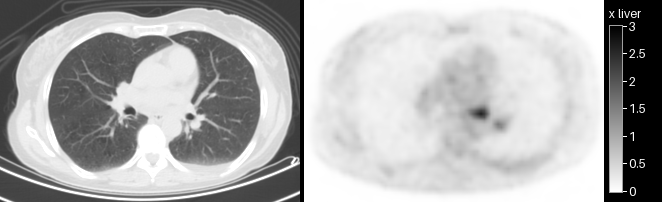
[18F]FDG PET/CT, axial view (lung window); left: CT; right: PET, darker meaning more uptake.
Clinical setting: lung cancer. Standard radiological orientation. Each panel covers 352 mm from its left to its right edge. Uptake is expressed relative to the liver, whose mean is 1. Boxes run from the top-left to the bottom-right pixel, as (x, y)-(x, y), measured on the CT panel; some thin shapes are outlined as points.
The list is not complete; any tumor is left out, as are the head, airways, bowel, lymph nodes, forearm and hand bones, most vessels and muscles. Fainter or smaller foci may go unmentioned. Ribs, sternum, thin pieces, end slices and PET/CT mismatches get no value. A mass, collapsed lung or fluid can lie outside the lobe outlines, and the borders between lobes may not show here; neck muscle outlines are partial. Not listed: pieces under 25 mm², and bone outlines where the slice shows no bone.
The slice passes through the chest.
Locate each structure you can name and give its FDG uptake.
Anatomy and uptake:
- Lower lobe of the left lung: (168, 105)-(260, 162); about 0.3 x liver
- Lower lobe of the right lung: (52, 108)-(147, 171); about 0.3 x liver
- Middle lobe of the right lung: (56, 49)-(134, 113); about 0.2 x liver
- Upper lobe of the left lung: (170, 31)-(260, 113); about 0.2 x liver
- Upper lobe of the right lung: outline (104, 32) (114, 32) (134, 39) (145, 35) (159, 35) (171, 43) (143, 58) (135, 69) (101, 49) (85, 48) (71, 53) (66, 59) (55, 90) (55, 102) (63, 111) (74, 115) (53, 126) (49, 119) (48, 98) (58, 66) (72, 49); about 0.2 x liver
- Left atrium: (145, 91)-(171, 107)
- Right atrium: (136, 64)-(145, 76)
- Aorta: (144, 67)-(170, 87) and (162, 118)-(180, 138); about 0.8 x liver
- Right ventricular outflow tract where it becomes the main pulmonary artery: (165, 47)-(193, 79); about 0.7 x liver
- Left paraspinal muscles: (157, 169)-(189, 183); about 0.5 x liver
- Right paraspinal muscles: (117, 169)-(148, 184); about 0.5 x liver
- Right scapula: (26, 127)-(54, 156)
- Sternum: (135, 25)-(166, 34)
- Vertebrae (parts of two levels): (139, 127)-(164, 154) and (157, 156)-(165, 165) and (139, 158)-(148, 164) and (138, 163)-(166, 176)
- Right ribs: (71, 31)-(98, 48) and (43, 78)-(51, 99) and (47, 125)-(58, 152) and (120, 149)-(141, 169) and (73, 165)-(95, 178)
- Left ribs: (241, 47)-(256, 66) and (260, 91)-(266, 117) and outline (251, 143) (254, 143) (254, 145) (247, 157) (233, 170) (221, 176) (220, 175) (228, 169) and (164, 148)-(187, 171)
Focal uptake in the chest, left of the midline, next to the aorta, at (165, 106)-(184, 118): up to 2.6 x liver. Focal uptake in the chest, left of the midline, next to the lower lobe of the left lung, at (192, 123)-(197, 127): up to 1.5 x liver.